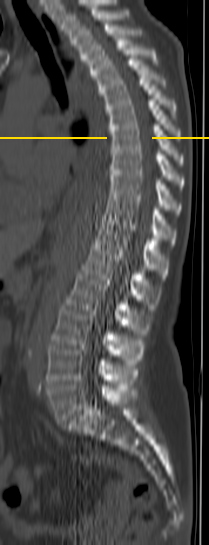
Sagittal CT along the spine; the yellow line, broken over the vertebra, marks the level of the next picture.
The line runs through the body of T8.
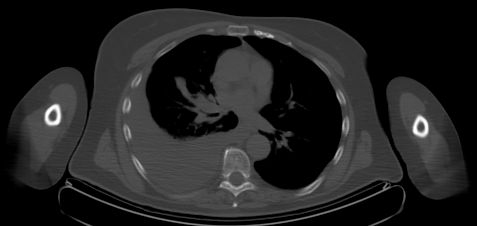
CT, axial slice, bone window.
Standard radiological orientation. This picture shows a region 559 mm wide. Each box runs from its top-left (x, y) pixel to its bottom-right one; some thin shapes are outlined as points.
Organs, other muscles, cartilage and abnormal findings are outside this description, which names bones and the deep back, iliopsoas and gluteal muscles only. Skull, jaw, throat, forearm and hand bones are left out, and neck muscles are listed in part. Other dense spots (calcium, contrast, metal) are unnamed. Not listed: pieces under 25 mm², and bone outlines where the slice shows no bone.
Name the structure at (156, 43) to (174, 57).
Right 4th rib.
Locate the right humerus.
At (44, 103) to (61, 126).
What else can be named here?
Right 8th rib: (132, 156) to (147, 179)
Right 7th rib: (124, 125) to (130, 141)
Left humerus: (412, 114) to (428, 137)
Right 6th rib: (123, 98) to (129, 113)
T8 vertebra: (222, 148) to (249, 178) and (220, 181) to (257, 195)
Left 4th rib: (314, 60) to (330, 75)
Left deep back muscles: (240, 192) to (272, 204)
Left 6th rib: (342, 117) to (348, 135)
Left 8th rib: (295, 177) to (323, 196)
Left 5th rib: (337, 91) to (345, 104)
Sternum: (227, 25) to (248, 35)
Right 5th rib: (131, 73) to (141, 87)
Right deep back muscles: (201, 190) to (231, 204)
Left 7th rib: (333, 146) to (342, 164)